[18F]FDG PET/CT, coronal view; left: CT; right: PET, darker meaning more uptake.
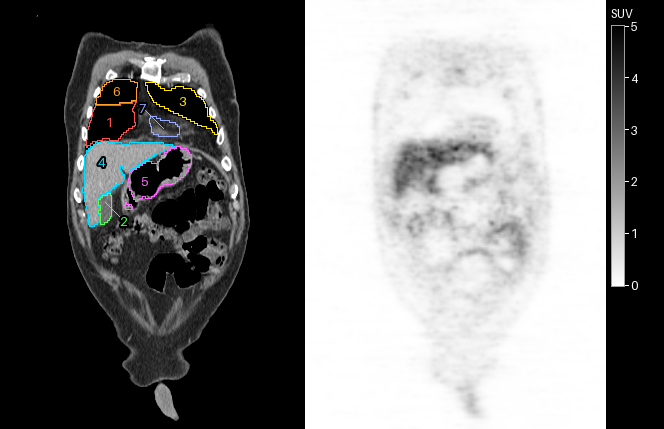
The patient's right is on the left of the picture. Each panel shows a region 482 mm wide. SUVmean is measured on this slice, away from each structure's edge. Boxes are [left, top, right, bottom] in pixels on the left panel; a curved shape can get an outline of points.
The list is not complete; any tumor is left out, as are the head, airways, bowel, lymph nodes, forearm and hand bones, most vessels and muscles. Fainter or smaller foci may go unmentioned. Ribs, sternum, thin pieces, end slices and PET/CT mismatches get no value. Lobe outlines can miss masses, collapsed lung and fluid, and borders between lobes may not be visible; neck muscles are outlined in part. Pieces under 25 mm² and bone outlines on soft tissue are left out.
The plane lies in the front part of the trunk.
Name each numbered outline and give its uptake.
1: middle lobe of the right lung, mean SUV 0.2
2: gallbladder, mean SUV 0.7
3: upper lobe of the left lung, mean SUV 0.1
4: liver, mean SUV 2.5
5: stomach with its contents, mean SUV 0.8
6: upper lobe of the right lung, mean SUV 0.2
7: right ventricle
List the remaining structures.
Heart muscle: [184, 126, 187, 128]
Sternum: [142, 56, 160, 81]
Right ribs: [105, 71, 114, 80] and [94, 88, 99, 96] and [86, 107, 91, 117] and [82, 127, 86, 140] and [77, 155, 83, 168] and [74, 187, 79, 201]
Left ribs: [188, 75, 189, 81] and [198, 88, 205, 96] and [209, 109, 214, 117] and [217, 127, 222, 143] and [223, 155, 230, 168] and [235, 184, 237, 192]